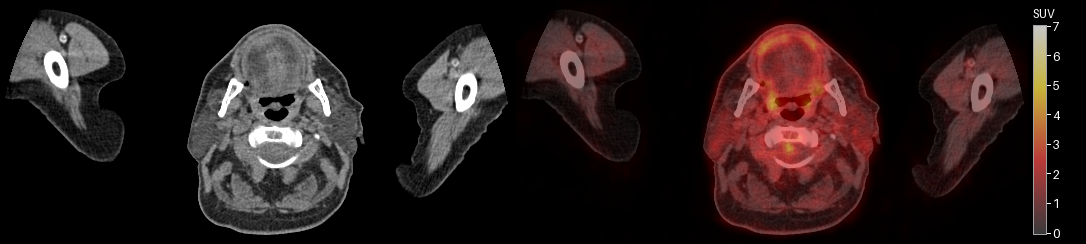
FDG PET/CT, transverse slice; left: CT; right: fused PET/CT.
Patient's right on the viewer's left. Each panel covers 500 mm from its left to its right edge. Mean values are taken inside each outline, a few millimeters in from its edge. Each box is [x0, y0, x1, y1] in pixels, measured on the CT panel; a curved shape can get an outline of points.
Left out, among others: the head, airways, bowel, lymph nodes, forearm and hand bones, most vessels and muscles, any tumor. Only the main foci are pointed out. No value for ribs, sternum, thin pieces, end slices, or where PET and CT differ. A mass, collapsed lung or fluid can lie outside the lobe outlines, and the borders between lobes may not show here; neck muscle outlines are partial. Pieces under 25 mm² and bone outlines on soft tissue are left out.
Level of the upper cervical spine.
| Structure | Location | Uptake |
|---|---|---|
| left humerus | [456, 71, 476, 110] | SUVmean 0.8 |
| right humerus | [44, 49, 67, 87] | SUVmean 0.7 |
| cervical vertebrae (parts of two levels) | [255, 127, 293, 143] and [294, 131, 300, 146] and [249, 133, 256, 146] and [260, 158, 294, 167] | SUVmean 2.5 |
Focal uptake at the level of the upper neck, right of the midline, in front of the spine, at [251, 91, 262, 110]: peak SUV 4.3 in this picture. There is a focus of increased uptake at the level of the upper neck, over 4 cm in front of the spine (peak SUV 3.8 in this picture), at [242, 40, 260, 54].